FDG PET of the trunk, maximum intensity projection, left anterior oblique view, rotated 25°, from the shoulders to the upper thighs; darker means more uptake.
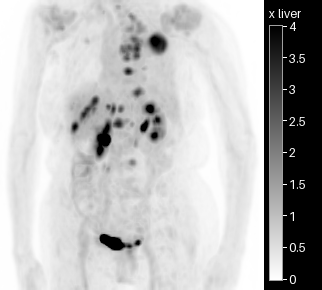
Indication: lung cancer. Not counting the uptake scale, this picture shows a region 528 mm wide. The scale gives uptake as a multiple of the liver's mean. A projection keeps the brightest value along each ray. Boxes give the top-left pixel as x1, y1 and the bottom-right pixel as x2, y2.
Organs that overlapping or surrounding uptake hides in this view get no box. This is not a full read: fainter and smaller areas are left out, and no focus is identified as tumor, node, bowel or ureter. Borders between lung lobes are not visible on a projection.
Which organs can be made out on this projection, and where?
Visible uptake, head to foot:
- Spleen: x1=145 y1=92 x2=181 y2=130; projected value about 0.8 x the liver's mean
- Left kidney: x1=137 y1=99 x2=169 y2=148; peak over 4 x liver, where the scale ends
- Right kidney: x1=89 y1=117 x2=117 y2=163; peak over 4 x liver, where the scale ends
- Urinary bladder: x1=98 y1=234 x2=143 y2=250; peak over 4 x liver, where the scale ends
Focal uptake in the chest, left of the midline, at x1=143 y1=32 x2=168 y2=55: peak over 4 x liver, where the scale ends. There is a focus of increased uptake over the spine (peak uptake 3.8 times the liver's mean), at x1=122 y1=67 x2=133 y2=75. Increased uptake in the chest, left of the midline covers x1=118 y1=22 x2=146 y2=60 (peak uptake 3.4 times the liver's mean). A focus of increased uptake lies over the spine, at x1=132 y1=87 x2=145 y2=98; peak uptake 3.1 times the liver's mean. There is a focus of increased uptake over the spine (peak uptake 2.7 times the liver's mean), at x1=117 y1=104 x2=124 y2=113. At the edge of a vertebra, degenerative change or muscle can take up FDG; infection, inflammation or a tumor can look the same.
There is also increased uptake at x1=79 y1=95 x2=99 y2=122, x1=70 y1=122 x2=79 y2=133, x1=109 y1=104 x2=116 y2=115 and x1=105 y1=105 x2=110 y2=109 on this projection (brightest of these: peak over 4 x liver, where the scale ends).